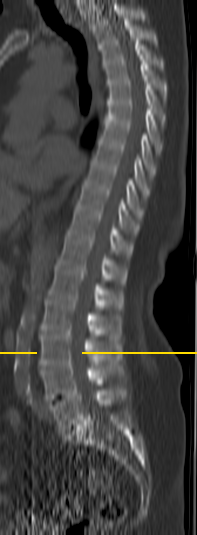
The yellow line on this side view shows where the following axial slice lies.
Level: L3.
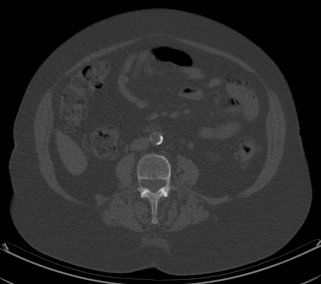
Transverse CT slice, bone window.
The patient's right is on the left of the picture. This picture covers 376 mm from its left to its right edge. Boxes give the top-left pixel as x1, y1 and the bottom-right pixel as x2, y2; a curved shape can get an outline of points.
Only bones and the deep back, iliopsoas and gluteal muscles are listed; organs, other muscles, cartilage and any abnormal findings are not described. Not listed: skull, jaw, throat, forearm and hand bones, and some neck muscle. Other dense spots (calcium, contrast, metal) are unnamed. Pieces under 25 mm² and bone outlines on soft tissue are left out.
L3: x1=137 y1=154 x2=171 y2=223. The left paraspinal muscles are at x1=160 y1=194 x2=205 y2=229. The right paraspinal muscles are at x1=104 y1=197 x2=149 y2=229. Left psoas muscle: x1=178 y1=158 x2=197 y2=184. Right psoas muscle: x1=117 y1=156 x2=133 y2=185.